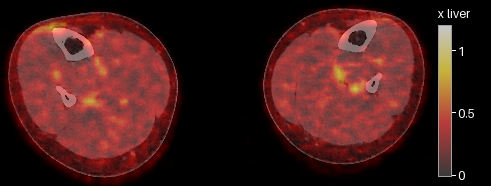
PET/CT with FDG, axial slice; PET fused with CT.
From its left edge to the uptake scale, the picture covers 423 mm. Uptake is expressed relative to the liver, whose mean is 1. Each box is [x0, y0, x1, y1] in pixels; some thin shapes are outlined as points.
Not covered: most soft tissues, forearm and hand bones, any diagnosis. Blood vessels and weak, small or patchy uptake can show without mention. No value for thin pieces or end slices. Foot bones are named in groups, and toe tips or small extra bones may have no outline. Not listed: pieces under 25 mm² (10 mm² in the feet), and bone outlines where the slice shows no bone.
Lower legs.
Anatomy and uptake:
- Left fibula: [366, 72, 381, 93]
- Right fibula: [56, 86, 75, 106]
- Left tibia: [339, 20, 376, 53]; about 0.1 x liver
- Right tibia: [53, 27, 93, 60]; about 0.1 x liver